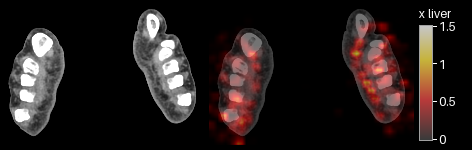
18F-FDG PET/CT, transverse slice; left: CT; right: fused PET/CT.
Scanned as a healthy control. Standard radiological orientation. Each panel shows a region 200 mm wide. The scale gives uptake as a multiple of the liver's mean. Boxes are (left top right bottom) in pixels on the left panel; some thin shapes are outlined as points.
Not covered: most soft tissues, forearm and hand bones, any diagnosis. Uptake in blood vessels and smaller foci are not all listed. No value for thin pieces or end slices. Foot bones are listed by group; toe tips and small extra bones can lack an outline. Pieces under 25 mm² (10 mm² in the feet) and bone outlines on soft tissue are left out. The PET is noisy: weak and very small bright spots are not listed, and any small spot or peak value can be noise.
The slice passes through the ankles or feet.
[{"structure": "left metatarsal bones", "location": "(159 46 182 87) and (178 93 190 105)", "uptake": "mean uptake 0.4 times the liver's"}, {"structure": "right metatarsal bones", "location": "(20 57 38 101) and (15 108 28 120) and (33 49 49 56)", "uptake": "mean uptake 0.2 times the liver's"}, {"structure": "left toe bones", "location": "(147 13 158 39) and (162 40 173 47)"}, {"structure": "right toe bones", "location": "(32 32 52 49)", "uptake": "mean uptake 0.1 times the liver's"}]